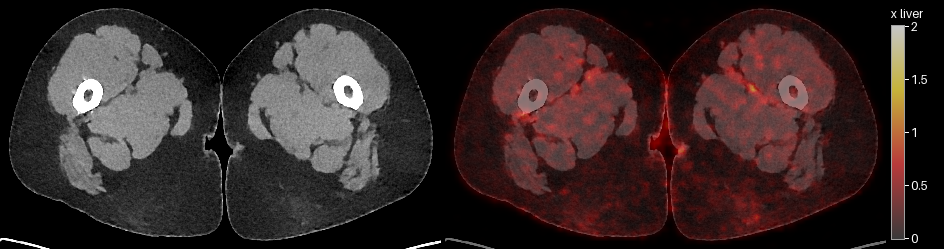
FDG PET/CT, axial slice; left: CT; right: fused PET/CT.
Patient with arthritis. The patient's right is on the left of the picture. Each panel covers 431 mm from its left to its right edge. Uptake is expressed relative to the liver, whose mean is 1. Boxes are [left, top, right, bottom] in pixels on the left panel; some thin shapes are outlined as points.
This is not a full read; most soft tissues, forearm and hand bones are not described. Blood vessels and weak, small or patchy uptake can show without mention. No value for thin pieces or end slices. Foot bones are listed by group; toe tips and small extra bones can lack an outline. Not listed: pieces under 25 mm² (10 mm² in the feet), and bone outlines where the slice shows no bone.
The slice passes through the thighs.
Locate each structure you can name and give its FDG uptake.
[{"structure": "left gluteus maximus", "location": "[355, 135, 369, 170]"}, {"structure": "right gluteus maximus", "location": "outline 72,140 77,144 78,157 80,158 78,167 88,172 91,182 86,182 78,176 76,166 67,154 67,144"}, {"structure": "left femur", "location": "[334, 74, 362, 109]", "uptake": "mean uptake 0.2 times the liver's"}, {"structure": "right femur", "location": "[73, 77, 103, 112]", "uptake": "mean uptake 0.2 times the liver's"}]